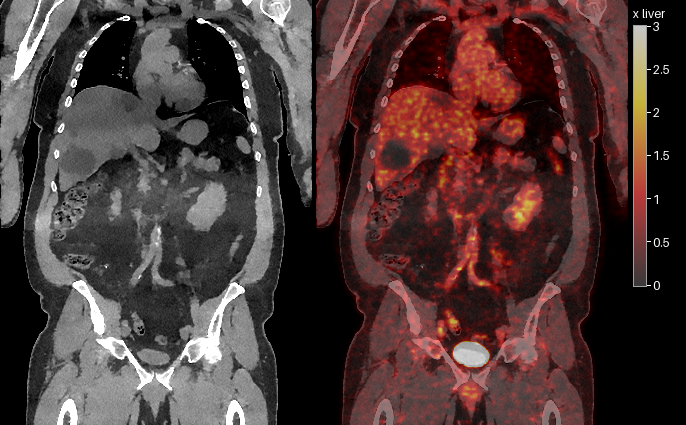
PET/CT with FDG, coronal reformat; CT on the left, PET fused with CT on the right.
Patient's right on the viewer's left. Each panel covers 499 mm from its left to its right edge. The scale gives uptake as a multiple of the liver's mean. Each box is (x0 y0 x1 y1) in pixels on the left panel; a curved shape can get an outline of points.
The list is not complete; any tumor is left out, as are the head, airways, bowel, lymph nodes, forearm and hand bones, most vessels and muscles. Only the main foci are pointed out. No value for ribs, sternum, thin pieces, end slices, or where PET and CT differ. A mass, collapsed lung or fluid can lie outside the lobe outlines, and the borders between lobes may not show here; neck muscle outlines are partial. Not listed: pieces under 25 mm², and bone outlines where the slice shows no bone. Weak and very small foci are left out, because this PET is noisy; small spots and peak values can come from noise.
The plane lies in the middle of the trunk.
Anatomy and uptake:
Left adrenal gland: (180 169 185 180)
Urinary bladder: (138 349 169 364); peak over 3 x liver, where the scale ends
Left kidney: (186 181 226 229); mean uptake 1.3 times the liver's
Right kidney: (110 189 120 214)
Liver: (58 124 159 189) and (74 85 137 116) and (168 117 181 124); mean uptake on this slice 0.7 times the whole liver's mean
Left lower lobe: outline 218,92 242,96 246,115 236,108 228,98 217,98 200,105 208,95 217,94 and (175 112 183 114)
Right lower lobe: (74 86 84 94)
Right middle lobe: (76 61 131 90); mean uptake 0.4 times the liver's
Left upper lobe: (187 21 242 95); mean uptake 0.4 times the liver's
Right upper lobe: (82 20 134 64); mean uptake 0.3 times the liver's
Pancreas: (182 147 220 169) and (141 170 148 189); mean uptake 0.7 times the liver's
Spleen: (236 135 249 153); mean uptake 0.7 times the liver's
Stomach: (175 119 207 143); mean uptake 0.9 times the liver's
Right thyroid lobe: (158 0 167 5)
Myocardium: outline 186,67 193,71 196,78 201,82 203,96 194,108 180,111 174,108 173,104 187,105 194,99 196,94 193,82 187,75 180,74 180,71; mean uptake 0.8 times the liver's
Left atrium: (163 75 179 100); mean uptake 1.2 times the liver's
Right atrium: (134 64 159 101); mean uptake 1.1 times the liver's
Left ventricle: (173 75 195 104); mean uptake 1.2 times the liver's
Aorta: (142 27 170 74) and (151 224 160 245); mean uptake 1.2 times the liver's
Left iliac artery: (154 272 173 285) and (185 325 190 330)
Left common iliac artery: (153 247 161 269)
Right iliac artery: outline 150,246 154,246 156,249 154,254 142,270 135,284 131,284 131,277 138,266 141,265 and (122 320 126 325); mean uptake 1.0 times the liver's
Left external iliac or femoral vein: (179 326 189 340)
Left common iliac vein: (152 269 156 275)
Right iliac or femoral vein: (122 326 129 336)
Inferior vena cava: (143 100 158 113)
Portal and splenic vein: (129 144 137 155) and (179 159 189 165) and (143 160 146 163)
Pulmonary artery: (164 45 177 60); mean uptake 1.1 times the liver's
Left gluteus medius: (232 296 253 346); mean uptake 0.3 times the liver's
Right gluteus medius: (53 300 79 344); mean uptake 0.4 times the liver's
Left gluteus minimus: (222 305 231 336); mean uptake 0.3 times the liver's
Right gluteus minimus: (77 292 90 331); mean uptake 0.3 times the liver's
Left iliopsoas: (190 285 227 336) and (214 359 231 390); mean uptake 0.3 times the liver's
Right iliopsoas: (90 289 119 336) and (80 359 95 381); mean uptake 0.4 times the liver's
Left ilium, acetabulum and superior pubic ramus: outline 230,282 237,282 243,287 243,290 242,293 238,293 223,306 218,341 210,341 196,360 190,361 186,356 180,358 184,347 190,339 207,336 212,316 221,304; mean uptake 0.5 times the liver's
Left pubic bone: (156 367 173 389); mean uptake 0.4 times the liver's
Right acetabulum and pubic bone: outline 108,336 122,340 141,368 151,375 150,380 136,388 140,383 140,376 132,362 126,356 118,358 109,353 95,339; mean uptake 0.7 times the liver's
Right ilium: outline 79,279 85,282 90,296 102,316 103,330 101,334 93,329 90,302 72,284 72,282; mean uptake 0.6 times the liver's
Left femur: (226 397 245 424) and (204 345 221 363); mean uptake 0.2 times the liver's
Right femur: (56 396 76 424) and (96 346 102 353); mean uptake 0.2 times the liver's
Left humerus: (260 0 290 24); mean uptake 0.5 times the liver's
Right humerus: outline 38,0 62,0 51,10 34,53 22,73 12,83 18,46 35,13; mean uptake 0.4 times the liver's
Left scapula: (243 0 251 4)
Right ribs: (118 15 129 20) and (101 24 109 29) and (89 36 95 43) and (79 50 86 58) and (76 64 81 70) and (71 79 76 86) and (65 96 70 106) and (58 124 62 131) and (54 150 58 158) and (51 181 55 190)
Left ribs: (197 19 209 23) and (216 27 224 31) and (229 40 235 46) and (235 54 241 59) and (238 66 243 73) and (242 80 248 88) and (244 96 249 108) and (250 122 255 133) and (256 151 260 160) and (257 186 260 195)
On PET there is increased uptake at (136 341 172 366), in or next to the urinary bladder (peak over 3 x liver, where the scale ends). On PET there is increased uptake at (199 212 207 219), in or next to the left kidney (peak uptake 2.6 times the liver's mean). The bladder's uptake reaches beyond its CT outline.
There is increased uptake outside the named organs at (134 320 139 321) (peak uptake 2.3 times the liver's mean).